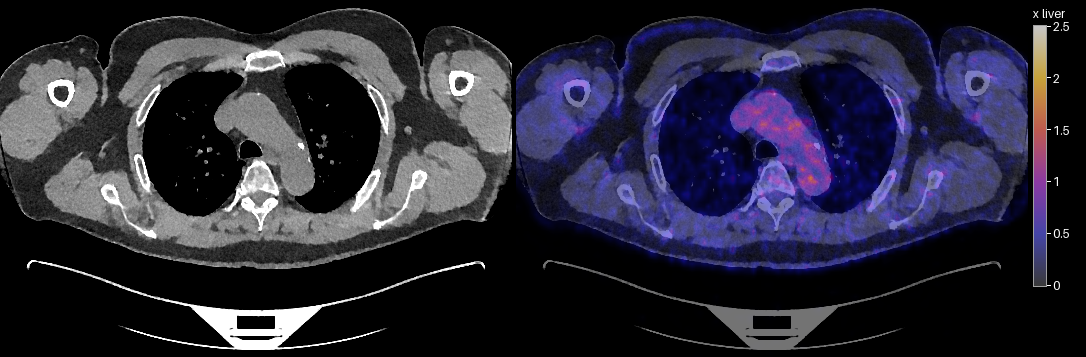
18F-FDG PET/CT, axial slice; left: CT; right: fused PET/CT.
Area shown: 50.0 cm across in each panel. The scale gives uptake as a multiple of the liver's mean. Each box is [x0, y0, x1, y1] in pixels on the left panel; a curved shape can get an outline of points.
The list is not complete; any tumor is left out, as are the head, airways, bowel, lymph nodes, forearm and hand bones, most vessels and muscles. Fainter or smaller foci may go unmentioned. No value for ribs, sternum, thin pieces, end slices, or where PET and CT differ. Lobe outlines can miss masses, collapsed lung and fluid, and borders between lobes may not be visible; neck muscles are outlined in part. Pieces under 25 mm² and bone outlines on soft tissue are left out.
The slice passes through the chest.
Outlined structures:
Left lower lobe: [296, 195, 341, 213]
Left upper lobe: [285, 62, 380, 202]; mean uptake 0.2 times the liver's
Right upper lobe: [143, 70, 243, 214]; mean uptake 0.2 times the liver's
Aorta: [236, 93, 314, 194]; mean uptake 0.8 times the liver's
Left deep back muscles: [266, 211, 303, 234]; mean uptake 0.5 times the liver's
Right deep back muscles: [221, 212, 256, 234]; mean uptake 0.4 times the liver's
Left humerus: [450, 70, 475, 95]; mean uptake 0.2 times the liver's
Right humerus: [47, 79, 72, 105]; mean uptake 0.4 times the liver's
Left scapula: outline 418,171 423,171 427,175 423,187 410,194 409,202 399,215 376,228 376,223 393,217 404,207 414,172
Right scapula: outline 104,185 115,189 128,221 138,228 154,232 154,237 136,230 126,221 119,205 110,204 103,198 101,188; mean uptake 0.4 times the liver's
Sternum: [245, 50, 284, 70]
Vertebrae (parts of two levels): [242, 162, 277, 191] and [242, 197, 252, 205] and [264, 197, 274, 205] and outline 275,200 277,200 277,204 264,217 263,228 259,236 258,218 247,210 242,203 258,211 259,209 264,209 265,206; mean uptake 0.6 times the liver's
Right ribs: outline 157,86 159,86 157,96 154,98 143,122 137,125 137,115 141,104 and [135, 155, 150, 191] and [226, 188, 243, 209]
Left ribs: [368, 86, 387, 134] and outline 374,170 379,172 379,176 373,190 367,199 352,211 358,191 365,185